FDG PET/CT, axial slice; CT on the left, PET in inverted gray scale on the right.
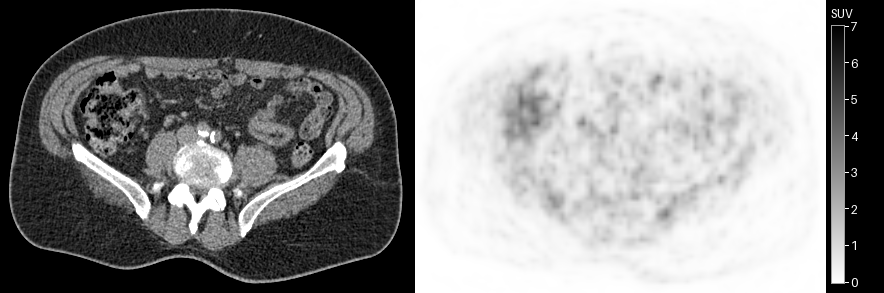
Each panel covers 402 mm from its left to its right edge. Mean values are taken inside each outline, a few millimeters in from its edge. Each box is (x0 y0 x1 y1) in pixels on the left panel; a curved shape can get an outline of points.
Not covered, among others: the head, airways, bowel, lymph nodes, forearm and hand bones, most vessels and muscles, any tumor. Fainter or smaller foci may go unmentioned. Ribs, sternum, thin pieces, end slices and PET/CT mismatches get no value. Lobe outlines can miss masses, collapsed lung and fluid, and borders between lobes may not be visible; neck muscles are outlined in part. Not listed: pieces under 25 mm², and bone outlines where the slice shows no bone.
Pelvic level.
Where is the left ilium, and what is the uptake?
Outline 335,142 342,142 345,147 343,169 340,172 329,170 276,196 258,211 251,227 242,236 239,213 244,207 264,191 291,182 311,170; SUVmean about 1.6.
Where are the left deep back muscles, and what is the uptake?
At (201 213 237 247); SUVmean about 0.8.
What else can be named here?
Inferior vena cava: (178 127 197 141)
Left gluteus medius: (257 172 335 224); SUVmean about 0.7
Right psoas: (145 132 175 175); SUVmean about 0.9
Left psoas: (235 146 274 184); SUVmean about 0.8
Left common iliac artery: (210 130 221 143)
Right deep back muscles: (151 203 188 241); SUVmean about 0.9
Right ilium: outline 73,142 143,190 149,201 146,218 139,216 123,190 75,158; SUVmean about 1.7
Vertebrae (parts of two levels): (219 159 231 179) and (153 182 163 190) and (169 184 188 203) and (209 188 225 209) and (233 190 241 195) and outline 182,193 191,194 195,204 200,204 207,196 211,196 218,207 217,210 207,207 200,214 194,232 190,229 192,210 189,205 182,203 179,206 176,203 176,196; SUVmean about 1.6
Right common iliac artery: (196 122 209 136)
Right gluteus medius: (77 167 130 211); SUVmean about 1.1